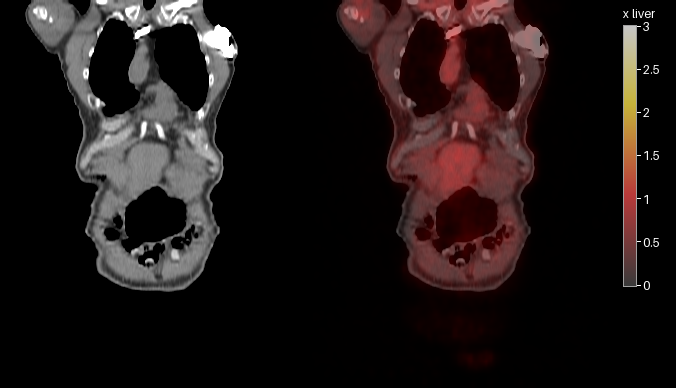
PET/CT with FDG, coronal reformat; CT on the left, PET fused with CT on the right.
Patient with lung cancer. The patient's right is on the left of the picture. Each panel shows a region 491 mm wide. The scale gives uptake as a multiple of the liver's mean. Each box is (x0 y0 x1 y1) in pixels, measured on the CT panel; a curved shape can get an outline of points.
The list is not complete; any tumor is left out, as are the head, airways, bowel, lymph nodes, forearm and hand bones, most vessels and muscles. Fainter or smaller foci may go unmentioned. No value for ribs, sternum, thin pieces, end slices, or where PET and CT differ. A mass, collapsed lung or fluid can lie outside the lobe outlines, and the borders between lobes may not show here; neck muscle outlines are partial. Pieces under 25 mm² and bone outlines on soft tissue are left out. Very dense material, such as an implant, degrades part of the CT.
The plane lies in the front part of the trunk.
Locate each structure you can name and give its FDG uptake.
The liver is at (120 144 168 190), here 0.8 times the whole liver's mean. Middle lobe of the right lung at (102 97 137 115). The upper lobe of the left lung is at (155 25 208 109), about 0.2 x liver. The upper lobe of the right lung is at (89 22 138 96), about 0.2 x liver. Left lobe of the thyroid at (154 0 162 8). Right lobe of the thyroid: (138 0 142 2). Right ventricle, (146 84 180 121), about 0.6 x liver. The aorta is at (130 47 146 80). Left clavicle (160 0 197 21): about 0.5 x liver. The right clavicle is at (126 6 139 21) and (96 0 105 2), about 0.4 x liver. The right humerus is at (34 9 47 18). Sternum at (157 16 161 24). The right ribs are at (111 9 121 21) and (97 28 102 37) and (89 47 93 55) and (84 69 88 77) and (88 97 99 109). The left ribs are at (185 16 192 24) and (197 34 200 40) and (205 56 209 65) and (209 75 212 87) and (199 106 208 118).